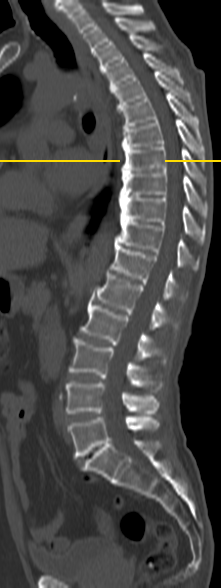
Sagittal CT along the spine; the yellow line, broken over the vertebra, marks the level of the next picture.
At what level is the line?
The slice is at T8.
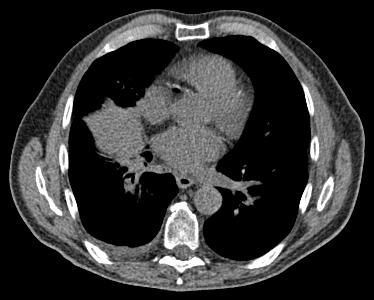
CT, axial slice, soft-tissue window.
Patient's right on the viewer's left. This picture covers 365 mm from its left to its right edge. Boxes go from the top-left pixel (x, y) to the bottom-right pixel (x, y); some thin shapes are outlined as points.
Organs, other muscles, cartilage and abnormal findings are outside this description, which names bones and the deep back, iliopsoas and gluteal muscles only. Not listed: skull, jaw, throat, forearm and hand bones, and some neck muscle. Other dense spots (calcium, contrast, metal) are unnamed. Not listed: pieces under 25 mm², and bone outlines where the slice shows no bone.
T8 vertebra at (164, 203) to (197, 250) and (159, 257) to (203, 271). Left 4th rib at (268, 39) to (279, 51). Left 5th rib: (303, 86) to (313, 114). The left 6th rib is at (311, 138) to (317, 160). Left 7th rib at (300, 186) to (310, 212). The left 8th rib is at (248, 246) to (281, 268). Right 4th rib at (104, 44) to (111, 52). Right 5th rib: (63, 98) to (71, 128). Right 6th rib at (60, 146) to (67, 172). Right 7th rib: (66, 190) to (77, 219). Right 8th rib at (86, 241) to (111, 263). The sternum is at (176, 23) to (208, 39). The left scapula is at (317, 178) to (333, 210). The right scapula is at (35, 168) to (61, 214). The left deep back muscles are at (186, 269) to (230, 283). Right deep back muscles at (131, 266) to (174, 282).